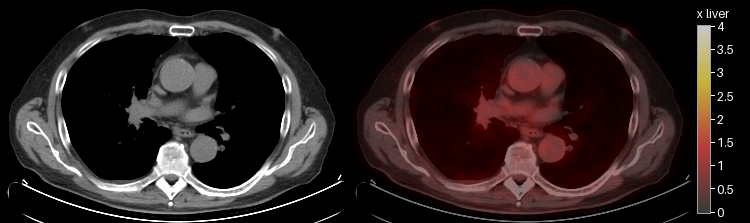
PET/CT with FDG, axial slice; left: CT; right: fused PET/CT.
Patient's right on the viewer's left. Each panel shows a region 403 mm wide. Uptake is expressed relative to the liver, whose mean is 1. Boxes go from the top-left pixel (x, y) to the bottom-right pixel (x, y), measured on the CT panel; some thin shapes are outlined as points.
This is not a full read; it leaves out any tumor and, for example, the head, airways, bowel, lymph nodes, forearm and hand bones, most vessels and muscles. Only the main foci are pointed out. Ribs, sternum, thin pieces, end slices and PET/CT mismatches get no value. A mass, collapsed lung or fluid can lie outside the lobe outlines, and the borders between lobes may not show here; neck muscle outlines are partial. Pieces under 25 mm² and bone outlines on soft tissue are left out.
The slice passes through the chest.
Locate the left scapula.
Outline (312, 124) (314, 125) (313, 135) (293, 148) (290, 158) (285, 164) (264, 175) (266, 171) (280, 164) (286, 158) (290, 147) (306, 135).
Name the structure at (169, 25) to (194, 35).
Sternum.
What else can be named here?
Right paraspinal muscles: (139, 188) to (165, 203); about 0.5 x liver
Upper lobe of the left lung: (189, 33) to (284, 151); about 0.2 x liver
Aorta: (160, 58) to (192, 91) and (190, 135) to (216, 162); about 0.8 x liver
Right ribs: (78, 40) to (97, 54) and (56, 73) to (65, 92) and (59, 119) to (69, 148) and outline (156, 167) (158, 176) (139, 189) (128, 191) (101, 187) (104, 186) (102, 184) (119, 186) (134, 183) (149, 176)
Pulmonary artery: (192, 63) to (214, 95) and (163, 105) to (176, 112) and (141, 109) to (153, 116) and (223, 134) to (228, 139); about 0.8 x liver
Lower lobe of the right lung: (62, 101) to (170, 179); about 0.3 x liver
Middle lobe of the right lung: (62, 39) to (152, 119); about 0.3 x liver
Left paraspinal muscles: (175, 190) to (204, 205); about 0.4 x liver
Right scapula: outline (28, 122) (33, 122) (40, 128) (52, 147) (57, 151) (61, 161) (75, 168) (80, 175) (70, 170) (56, 158) (46, 138) (42, 134) (28, 129)
Upper lobe of the right lung: (119, 35) to (177, 65); about 0.2 x liver
Vertebrae (parts of two levels): (160, 143) to (184, 158) and (158, 154) to (186, 176) and (157, 179) to (168, 187) and (174, 179) to (184, 186) and (156, 184) to (183, 198)
Left ribs: (259, 45) to (276, 61) and (283, 78) to (290, 93) and (280, 112) to (289, 136) and outline (266, 165) (265, 171) (248, 189) (226, 196) (202, 193) (184, 177) (189, 167) (191, 174) (201, 183) (216, 189) (230, 189) (248, 181)
Lower lobe of the left lung: (193, 133) to (270, 188); about 0.4 x liver